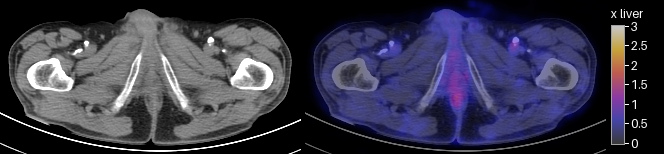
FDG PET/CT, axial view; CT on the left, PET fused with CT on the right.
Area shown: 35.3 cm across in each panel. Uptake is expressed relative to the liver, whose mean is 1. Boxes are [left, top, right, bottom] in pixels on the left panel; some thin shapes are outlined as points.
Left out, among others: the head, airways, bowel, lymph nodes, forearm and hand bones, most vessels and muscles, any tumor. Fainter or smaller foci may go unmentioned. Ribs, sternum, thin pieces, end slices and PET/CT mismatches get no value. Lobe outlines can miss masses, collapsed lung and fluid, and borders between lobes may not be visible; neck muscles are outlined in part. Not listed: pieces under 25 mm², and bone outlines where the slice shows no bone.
The slice passes through the pelvis.
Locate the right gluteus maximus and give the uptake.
At [34, 96, 130, 134]; about 0.4 x liver.
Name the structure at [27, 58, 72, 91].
Right femur, about 0.1 x liver.
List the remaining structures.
Left ischiopubic ramus and ischium: outline 160,54 168,61 178,86 187,99 189,110 181,106 174,93 165,74
Right iliopsoas muscle: [60, 58, 68, 66]
Left gluteus maximus: [176, 98, 264, 137]; about 0.4 x liver
Left iliopsoas muscle: [231, 54, 242, 64]
Left femur: [232, 58, 273, 90]; about 0.2 x liver
Right ischiopubic ramus and ischium: outline 140,53 138,71 131,88 123,104 113,111 113,103 123,90 131,66